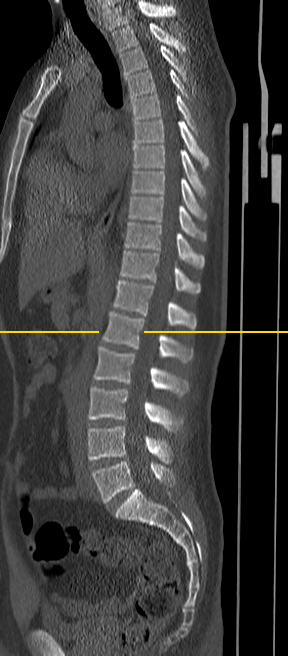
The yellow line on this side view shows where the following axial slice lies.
The line runs through the body of L1.
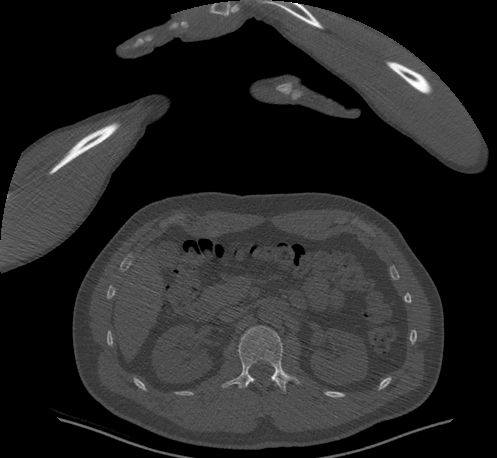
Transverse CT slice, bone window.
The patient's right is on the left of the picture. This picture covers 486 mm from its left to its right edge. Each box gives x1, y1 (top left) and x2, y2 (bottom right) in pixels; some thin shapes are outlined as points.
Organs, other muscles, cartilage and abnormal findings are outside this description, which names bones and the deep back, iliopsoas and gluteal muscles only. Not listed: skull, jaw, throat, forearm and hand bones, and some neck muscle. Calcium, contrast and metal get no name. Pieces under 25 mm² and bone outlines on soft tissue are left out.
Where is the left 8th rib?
At x1=389 y1=266 x2=399 y2=279.
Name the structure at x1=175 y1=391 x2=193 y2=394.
Right 12th rib.
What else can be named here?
Right 11th rib: x1=134 y1=378 x2=146 y2=390
Left 9th rib: x1=405 y1=294 x2=411 y2=302
Left 11th rib: x1=378 y1=377 x2=390 y2=390
Left psoas: x1=286 y1=337 x2=297 y2=367
Left deep back muscles: x1=272 y1=385 x2=357 y2=428
Left 10th rib: x1=409 y1=331 x2=416 y2=344
L1 vertebra: x1=223 y1=326 x2=299 y2=391
Left 12th rib: x1=324 y1=391 x2=344 y2=397
Right 8th rib: x1=120 y1=255 x2=131 y2=270
Right 10th rib: x1=107 y1=331 x2=113 y2=345
Right psoas: x1=223 y1=345 x2=237 y2=374
Right deep back muscles: x1=171 y1=389 x2=257 y2=430
Right 9th rib: x1=107 y1=286 x2=114 y2=297